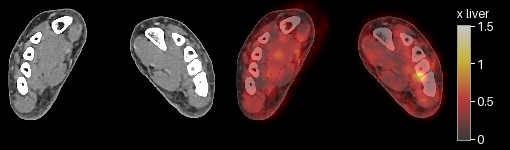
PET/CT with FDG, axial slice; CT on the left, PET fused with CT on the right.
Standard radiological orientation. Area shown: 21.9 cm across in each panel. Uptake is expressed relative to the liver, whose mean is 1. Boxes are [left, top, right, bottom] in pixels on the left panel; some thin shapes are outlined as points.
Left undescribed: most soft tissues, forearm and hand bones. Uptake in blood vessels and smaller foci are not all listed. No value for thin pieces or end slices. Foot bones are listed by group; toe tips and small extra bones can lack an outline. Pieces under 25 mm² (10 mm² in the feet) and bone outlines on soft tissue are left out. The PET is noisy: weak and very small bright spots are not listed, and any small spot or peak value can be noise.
The slice passes through the ankles or feet.
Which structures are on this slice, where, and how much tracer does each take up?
Outlined structures:
- Left metatarsals: outline 173,32 182,35 195,49 207,75 205,96 196,91 183,50 169,36 and [145, 27, 167, 49]; about 0.3 x liver
- Right metatarsals: outline 36,32 43,34 33,47 27,92 20,94 17,77 24,62 25,49 and [51, 15, 73, 33]; about 0.4 x liver